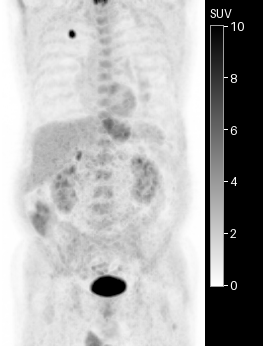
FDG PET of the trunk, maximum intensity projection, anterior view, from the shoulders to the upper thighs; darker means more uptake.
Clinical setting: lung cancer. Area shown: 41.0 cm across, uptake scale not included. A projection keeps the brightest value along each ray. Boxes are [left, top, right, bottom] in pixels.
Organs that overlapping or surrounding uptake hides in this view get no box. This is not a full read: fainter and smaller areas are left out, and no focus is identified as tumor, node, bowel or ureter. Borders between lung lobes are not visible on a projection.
The heart is at [76, 71, 140, 117], peak SUV 4.3 in this picture. Liver [23, 110, 114, 193]: projected value about SUV 2.6. Spleen, [120, 120, 166, 153], projected value about SUV 1.9. The left kidney is at [126, 155, 162, 205], peak SUV 6.2 in this picture. Right kidney [49, 161, 80, 216]: peak SUV 5.6 in this picture. The urinary bladder is at [89, 273, 127, 303], peak over SUV 10, where the scale ends.
Focal uptake in the right lung field, in or next to the right upper lobe, at [68, 30, 75, 38]: peak over SUV 10, where the scale ends. A focus of increased uptake lies in the lower neck, near the midline, at [91, 0, 110, 7]; peak SUV 9.5 in this picture. A focus of increased uptake lies in the region below the hip bones, right of the midline, at [87, 335, 100, 345]; peak SUV 5.2 in this picture. There is a focus of increased uptake in the right arm or shoulder (peak SUV 3.4 in this picture), at [18, 0, 24, 9].
Further increased uptake at [32, 212, 46, 229] and [36, 204, 48, 213] (highest among them: peak SUV 5.5 in this picture) lies outside the named organs, though on this projection it may overlap them. There is also increased uptake at [76, 151, 81, 160] on this projection (peak SUV 6.6 in this picture).